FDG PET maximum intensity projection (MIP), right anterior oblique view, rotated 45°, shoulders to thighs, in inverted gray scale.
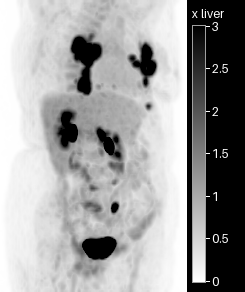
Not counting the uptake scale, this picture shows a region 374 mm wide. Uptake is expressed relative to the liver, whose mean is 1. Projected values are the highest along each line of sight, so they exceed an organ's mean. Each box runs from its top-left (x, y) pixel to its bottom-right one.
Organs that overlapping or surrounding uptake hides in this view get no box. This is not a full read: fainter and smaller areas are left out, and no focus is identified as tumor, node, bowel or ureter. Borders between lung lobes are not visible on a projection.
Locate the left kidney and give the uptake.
At (89, 124) to (127, 167); peak over 3 x liver, where the scale ends.
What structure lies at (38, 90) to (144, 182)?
Liver, projected value about 1.1 x the liver's mean.
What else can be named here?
Urinary bladder: (78, 234) to (119, 262); peak over 3 x liver, where the scale ends
Right kidney: (47, 101) to (81, 152); peak over 3 x liver, where the scale ends
Increased uptake in the chest, left of the midline covers (69, 32) to (103, 95) (peak over 3 x liver, where the scale ends). An area of increased uptake lies in the chest, left of the midline, covering (136, 41) to (157, 87); peak over 3 x liver, where the scale ends. There is a focus of increased uptake in the left lung field, in or next to the left upper lobe (peak over 3 x liver, where the scale ends), at (126, 55) to (139, 69).
There is also increased uptake at (110, 201) to (119, 212) on this projection (peak over 3 x liver, where the scale ends).